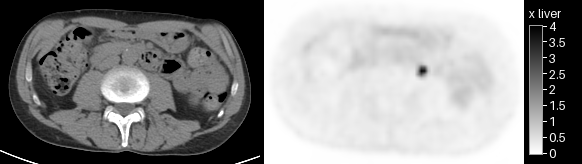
FDG PET/CT, axial view; left: CT; right: PET, darker meaning more uptake.
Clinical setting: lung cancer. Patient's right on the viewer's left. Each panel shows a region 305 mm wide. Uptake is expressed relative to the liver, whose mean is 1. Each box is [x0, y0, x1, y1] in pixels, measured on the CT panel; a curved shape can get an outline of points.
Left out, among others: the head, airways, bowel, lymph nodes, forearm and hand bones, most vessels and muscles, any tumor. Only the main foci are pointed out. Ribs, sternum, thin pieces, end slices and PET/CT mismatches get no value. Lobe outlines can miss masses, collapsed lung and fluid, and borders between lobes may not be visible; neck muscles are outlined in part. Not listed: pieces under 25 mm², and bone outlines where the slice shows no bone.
Abdomen.
Outlined structures:
- Liver: [40, 28, 62, 55]
- Stomach: [154, 31, 187, 51]; mean uptake 0.7 times the liver's
- Aorta: [122, 48, 138, 62]
- Inferior vena cava: [98, 54, 119, 68]
- Left deep back muscles: [131, 119, 186, 149]; mean uptake 0.3 times the liver's
- Right deep back muscles: [65, 116, 118, 147]; mean uptake 0.3 times the liver's
- Left psoas: [151, 76, 172, 110]; mean uptake 0.3 times the liver's
- Right psoas: [74, 71, 100, 107]; mean uptake 0.4 times the liver's
- Vertebrae (parts of two levels): [101, 74, 148, 102] and [104, 107, 111, 117] and [138, 109, 143, 118] and outline 110,113 117,114 122,118 134,113 139,116 139,119 132,121 128,127 126,145 122,145 122,134 118,125 109,120
Further areas of uptake in the abdomen or pelvis: [155, 66, 162, 75]; peak uptake 3.8 times the liver's mean.